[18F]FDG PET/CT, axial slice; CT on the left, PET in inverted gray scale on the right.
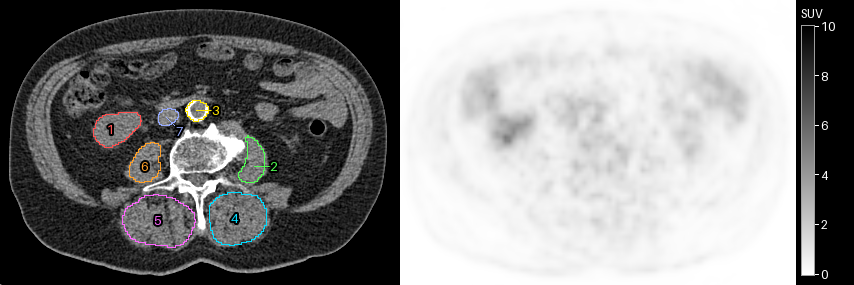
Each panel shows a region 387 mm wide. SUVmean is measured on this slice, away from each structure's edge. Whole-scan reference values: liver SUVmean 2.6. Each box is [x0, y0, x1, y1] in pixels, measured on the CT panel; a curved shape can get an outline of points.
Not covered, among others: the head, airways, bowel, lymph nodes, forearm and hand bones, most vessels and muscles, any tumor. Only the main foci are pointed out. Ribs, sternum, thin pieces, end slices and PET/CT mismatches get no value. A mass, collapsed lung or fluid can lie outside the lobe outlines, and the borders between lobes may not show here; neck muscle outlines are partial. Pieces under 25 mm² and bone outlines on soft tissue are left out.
Abdominal level.
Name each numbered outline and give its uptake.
1: right kidney, mean SUV 3.4, above the liver
2: left psoas muscle, mean SUV 1.0
3: aorta, mean SUV 1.9, below the liver
4: left paraspinal muscles, mean SUV 0.9
5: right paraspinal muscles, mean SUV 0.7
6: right psoas muscle, mean SUV 0.8
7: IVC, mean SUV 2.0, below the liver
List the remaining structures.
Vertebra: outline 212,125 228,139 235,156 212,173 182,171 178,174 196,188 219,178 229,182 222,184 219,181 214,191 203,198 204,227 199,228 195,198 189,191 179,191 177,185 152,190 144,188 169,177 172,171 170,151 185,132 203,134; mean SUV 1.6
Increased uptake in or close to the right kidney lies at [102, 124, 120, 142]; SUV up to 5.2 here.